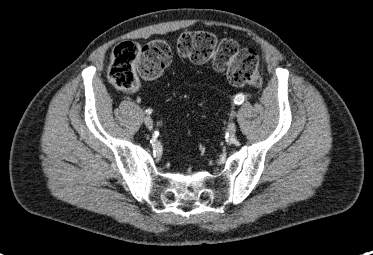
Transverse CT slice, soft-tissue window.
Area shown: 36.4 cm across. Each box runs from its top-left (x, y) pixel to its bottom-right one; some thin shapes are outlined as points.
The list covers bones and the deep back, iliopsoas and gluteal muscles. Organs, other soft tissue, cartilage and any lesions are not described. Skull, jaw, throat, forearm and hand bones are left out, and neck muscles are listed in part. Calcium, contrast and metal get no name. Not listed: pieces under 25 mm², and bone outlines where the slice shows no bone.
The slice passes through the pelvis.
Structures:
Left ilium: outline (277, 68) (288, 71) (290, 125) (265, 152) (256, 184) (242, 201) (234, 202) (234, 185) (243, 168) (245, 149) (262, 142) (279, 124)
Right ilium: outline (88, 66) (94, 68) (91, 90) (99, 124) (116, 139) (135, 145) (145, 174) (142, 195) (132, 195) (116, 155) (86, 124) (82, 71)
Sacrum: (137, 148) to (245, 216)
Left deep back muscles: (199, 212) to (216, 222)
Right deep back muscles: (157, 211) to (182, 222)
Left gluteus maximus: outline (314, 163) (322, 165) (322, 176) (304, 196) (271, 208) (250, 221) (232, 222) (232, 216) (249, 200)
Right gluteus maximus: (45, 159) to (150, 227)
Left gluteus medius: outline (308, 88) (316, 92) (324, 106) (327, 145) (313, 158) (265, 181) (266, 168) (280, 151) (299, 138) (308, 125) (305, 104) (305, 89)
Right gluteus medius: outline (62, 91) (67, 94) (65, 118) (68, 127) (89, 151) (118, 169) (118, 178) (97, 175) (84, 165) (57, 158) (45, 150) (43, 132) (49, 106) (55, 95)
Left gluteus minimus: (273, 79) to (305, 151)
Right gluteus minimus: outline (74, 83) (79, 83) (81, 89) (82, 119) (88, 130) (110, 151) (110, 156) (86, 144) (72, 125) (68, 108) (69, 89)
Left iliopsoas: (236, 75) to (279, 142)
Right iliopsoas: (94, 83) to (142, 139)